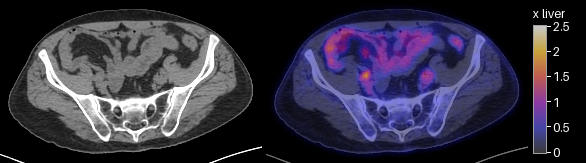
[18F]FDG PET/CT, axial view; CT on the left, PET fused with CT on the right.
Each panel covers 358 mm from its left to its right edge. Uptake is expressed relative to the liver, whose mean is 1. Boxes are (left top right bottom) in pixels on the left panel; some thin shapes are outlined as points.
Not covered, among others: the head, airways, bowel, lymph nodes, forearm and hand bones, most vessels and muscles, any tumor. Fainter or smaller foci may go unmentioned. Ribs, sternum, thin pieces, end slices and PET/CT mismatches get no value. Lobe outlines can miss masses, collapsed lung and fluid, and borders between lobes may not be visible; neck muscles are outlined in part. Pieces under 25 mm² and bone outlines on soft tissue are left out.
The slice passes through the pelvis.
Anatomy and uptake:
Left iliac artery: (159 69 164 73)
Right iliac artery: (93 72 102 80)
Left iliac vein: (156 73 166 84)
Right iliac vein: (96 79 104 87)
Left deep back muscles: (141 130 158 139)
Right deep back muscles: (113 131 131 141); mean uptake 0.2 times the liver's
Left gluteus maximus: outline 205,108 210,108 210,111 199,123 185,131 180,131 181,125 186,120; mean uptake 0.1 times the liver's
Right gluteus maximus: (61 118 95 140); mean uptake 0.1 times the liver's
Left gluteus medius: outline 224,52 232,61 234,77 232,87 191,114 182,116 193,94 210,81 220,69; mean uptake 0.2 times the liver's
Right gluteus medius: outline 31,74 48,90 72,103 84,115 86,121 77,121 50,108 35,105 29,99 27,91; mean uptake 0.2 times the liver's
Left gluteus minimus: (202 47 219 81)
Right gluteus minimus: outline 39,62 42,64 46,79 60,91 53,90 43,83 36,67 36,64
Left iliopsoas: (163 40 208 84); mean uptake 0.2 times the liver's
Right iliopsoas: (53 62 92 93); mean uptake 0.2 times the liver's
Left ilium: outline 211,35 219,39 213,50 213,68 194,86 182,108 176,128 167,136 161,130 161,125 170,108 171,91 186,86 201,72 209,54; mean uptake 0.4 times the liver's
Right ilium: outline 43,49 59,81 79,95 90,94 94,97 98,113 110,129 108,140 103,140 92,128 74,98 55,87 47,79 44,63 39,56 39,52; mean uptake 0.4 times the liver's
Sacrum: (95 91 170 140); mean uptake 0.4 times the liver's